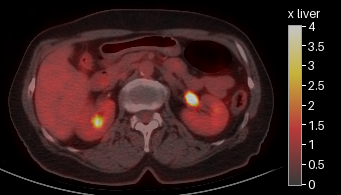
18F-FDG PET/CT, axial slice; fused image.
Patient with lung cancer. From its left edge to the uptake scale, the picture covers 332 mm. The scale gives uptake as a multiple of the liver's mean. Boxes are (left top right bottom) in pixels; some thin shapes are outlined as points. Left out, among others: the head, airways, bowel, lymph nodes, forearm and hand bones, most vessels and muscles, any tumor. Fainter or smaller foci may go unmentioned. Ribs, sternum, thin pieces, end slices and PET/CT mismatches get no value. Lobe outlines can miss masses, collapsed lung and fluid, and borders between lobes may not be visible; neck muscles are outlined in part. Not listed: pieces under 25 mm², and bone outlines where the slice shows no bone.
Abdominal level.
Left kidney (180 94 228 135): mean uptake 1.2 times the liver's. The right kidney is at (75 100 114 140), mean uptake 1.3 times the liver's. Liver (34 44 89 139): mean uptake on this slice 1.0 times the whole liver's mean. The pancreas is at (108 53 138 75), mean uptake 0.7 times the liver's. Stomach (106 36 180 55): mean uptake 0.5 times the liver's. The aorta is at (138 61 154 76). The inferior vena cava is at (115 71 125 80). The left deep back muscles are at (152 127 201 164), mean uptake 0.3 times the liver's. Right deep back muscles (87 132 141 170): mean uptake 0.3 times the liver's. The vertebrae (parts of two levels) are at (123 79 163 90) and (125 104 158 111) and (154 113 161 123) and (131 117 135 126) and outline 151,122 155,122 157,125 150,131 147,140 148,149 145,150 144,135 136,126 139,123 145,126. Right ribs: (28 88 32 96) and (42 128 52 140) and (68 148 76 151). The left ribs are at (242 114 247 126) and (212 140 223 144).
Increased uptake in or close to the left kidney lies at (185 92 198 106); peak over 4 x liver, where the scale ends. On PET there is increased uptake at (92 115 102 127), in or next to the right kidney (peak uptake 3.9 times the liver's mean).